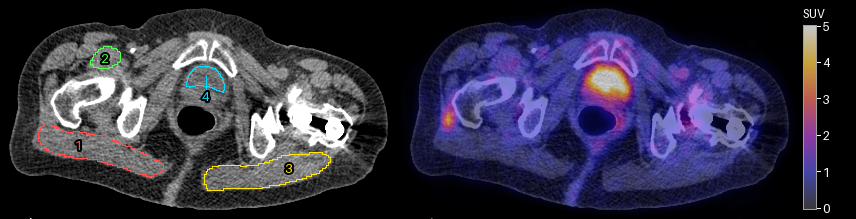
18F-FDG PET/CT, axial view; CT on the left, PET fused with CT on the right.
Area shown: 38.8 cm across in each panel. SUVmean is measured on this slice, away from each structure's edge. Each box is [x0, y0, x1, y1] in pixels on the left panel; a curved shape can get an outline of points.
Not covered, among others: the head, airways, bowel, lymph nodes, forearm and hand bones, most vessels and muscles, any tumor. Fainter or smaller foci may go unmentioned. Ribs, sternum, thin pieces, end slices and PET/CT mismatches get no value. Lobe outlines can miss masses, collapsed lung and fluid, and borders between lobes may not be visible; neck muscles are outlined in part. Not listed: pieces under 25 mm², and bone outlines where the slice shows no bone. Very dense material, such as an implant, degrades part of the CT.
The slice passes through the pelvis.
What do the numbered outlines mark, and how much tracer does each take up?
1: right gluteus maximus, SUVmean about 0.6
2: right iliopsoas, SUVmean about 1.2
3: left gluteus maximus, SUVmean about 0.6
4: urinary bladder, peak over SUV 5, where the scale ends
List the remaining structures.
Left femoral artery: [281, 68, 286, 76]
Right femoral artery: [127, 43, 136, 51]
Left iliopsoas: [301, 80, 308, 90]
Left ischium: [249, 114, 280, 159]; SUVmean about 1.0
Left pubic bone: [209, 38, 236, 76]; SUVmean about 1.6
Right ischium: [117, 97, 145, 138]; SUVmean about 1.0
Right pubic bone: [174, 38, 206, 70]; SUVmean about 1.5
Left femur: [287, 93, 351, 147] and [277, 120, 284, 129]; SUVmean about 0.7
Right femur: [50, 76, 113, 127]; SUVmean about 0.8